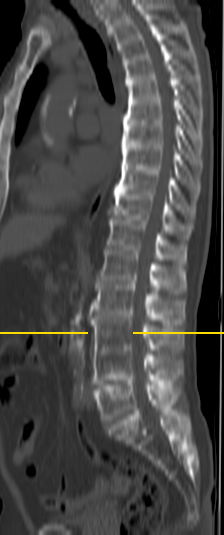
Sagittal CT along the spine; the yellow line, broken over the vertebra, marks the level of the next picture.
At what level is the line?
Level: L3.
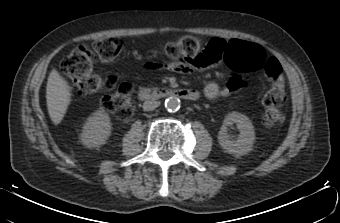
Transverse CT slice, soft-tissue window.
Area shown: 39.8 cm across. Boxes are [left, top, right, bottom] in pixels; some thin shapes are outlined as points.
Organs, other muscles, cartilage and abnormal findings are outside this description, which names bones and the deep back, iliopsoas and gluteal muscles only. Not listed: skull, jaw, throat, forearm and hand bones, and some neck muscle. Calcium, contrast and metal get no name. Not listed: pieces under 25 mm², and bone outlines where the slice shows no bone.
Structures:
L3 vertebra: outline 159,120 174,120 182,125 189,137 189,155 204,169 200,170 183,161 170,164 166,170 166,195 160,194 163,171 158,163 147,160 143,163 136,161 127,165 121,164 146,149 151,125
Left deep back muscles: [171, 169, 218, 199]
Right deep back muscles: [106, 167, 159, 197]
Left psoas: [194, 124, 209, 159]
Right psoas: [123, 123, 142, 154]